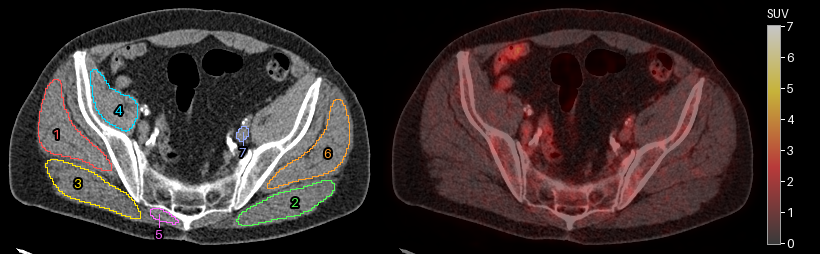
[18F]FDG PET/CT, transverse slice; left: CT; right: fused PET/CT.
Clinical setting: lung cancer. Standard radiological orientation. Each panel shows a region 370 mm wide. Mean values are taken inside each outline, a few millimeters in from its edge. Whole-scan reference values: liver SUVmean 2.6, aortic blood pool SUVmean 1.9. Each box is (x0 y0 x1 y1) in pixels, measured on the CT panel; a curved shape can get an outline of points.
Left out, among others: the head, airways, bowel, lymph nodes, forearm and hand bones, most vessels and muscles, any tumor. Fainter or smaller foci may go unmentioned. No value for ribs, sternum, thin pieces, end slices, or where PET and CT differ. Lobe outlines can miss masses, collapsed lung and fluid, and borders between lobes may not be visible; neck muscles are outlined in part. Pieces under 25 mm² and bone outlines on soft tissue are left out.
Pelvis.
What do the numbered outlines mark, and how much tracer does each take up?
1: right gluteus medius, SUVmean 0.5
2: left gluteus maximus, SUVmean 0.6
3: right gluteus maximus, SUVmean 0.5
4: right iliopsoas, SUVmean 0.7
5: right deep back muscles
6: left gluteus medius, SUVmean 0.6
7: left iliac vein
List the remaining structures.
Left iliac artery: (242 117 249 125)
Right iliac artery: (141 105 148 114)
Right iliac vein: (138 120 148 133)
Left deep back muscles: (206 216 220 224)
Left gluteus minimus: outline 323,88 329,89 334,99 322,128 303,153 286,158 287,152 309,128 318,92; SUVmean 0.7
Right gluteus minimus: outline 70,66 78,108 98,141 90,138 76,124 65,102 62,80; SUVmean 0.6
Left iliopsoas: (250 77 311 142); SUVmean 0.6
Left ilium: outline 318,79 320,84 314,111 302,138 281,155 248,201 238,207 238,189 249,164 249,155 290,130 310,86; SUVmean 1.1
Right ilium: outline 78,51 84,52 92,107 131,142 138,179 138,191 132,196 122,182 104,140 87,122 79,107 73,56; SUVmean 1.1
Sacrum: outline 135,146 143,152 149,168 187,188 206,183 211,185 231,177 239,160 248,155 231,210 209,211 193,219 186,230 182,220 165,208 147,205 139,198 141,182; SUVmean 1.1